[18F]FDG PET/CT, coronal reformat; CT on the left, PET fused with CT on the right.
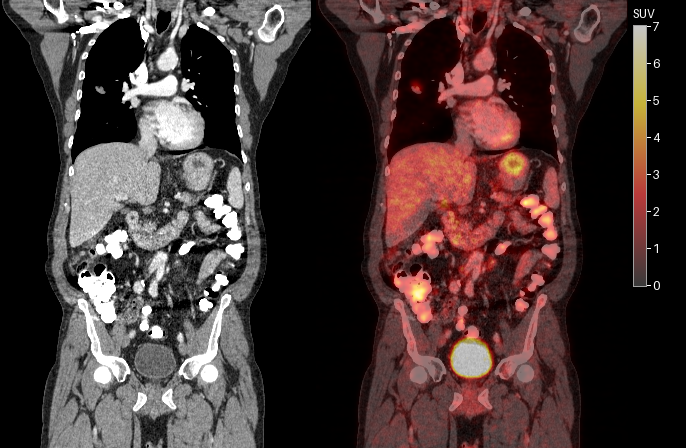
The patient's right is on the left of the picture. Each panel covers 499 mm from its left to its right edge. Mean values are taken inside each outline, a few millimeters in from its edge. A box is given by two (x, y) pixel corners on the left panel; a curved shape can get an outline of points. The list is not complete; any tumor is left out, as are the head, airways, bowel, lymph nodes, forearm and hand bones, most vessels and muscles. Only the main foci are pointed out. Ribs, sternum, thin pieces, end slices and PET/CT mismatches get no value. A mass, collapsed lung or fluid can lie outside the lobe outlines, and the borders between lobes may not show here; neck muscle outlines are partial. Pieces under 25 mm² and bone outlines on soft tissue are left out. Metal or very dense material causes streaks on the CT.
The plane lies in the middle of the trunk.
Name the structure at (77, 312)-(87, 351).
Right gluteus minimus, mean SUV 0.7.
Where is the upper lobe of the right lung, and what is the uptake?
At (82, 18)-(143, 102); mean SUV 0.3.
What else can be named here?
Upper lobe of the left lung: (181, 25)-(237, 135); mean SUV 0.4
Left humerus: (258, 4)-(283, 41); mean SUV 0.5
Right atrium: (139, 117)-(154, 139); mean SUV 1.2
Lower lobe of the left lung: (204, 126)-(241, 158) and (171, 150)-(189, 154); mean SUV 0.2
Left clavicle: (204, 7)-(213, 15)
Pulmonary artery: (126, 74)-(176, 96); mean SUV 1.9
Stomach with its contents: (182, 151)-(213, 190); mean SUV 3.1; within 1 cm of its outline or inside it: SUV up to 5.2 here
Bladder: (134, 344)-(174, 378); peak above the display maximum of SUV 7
Aorta: (157, 52)-(177, 70) and (154, 251)-(166, 263); mean SUV 1.9
Left pubis: (161, 388)-(175, 409)
Left ribs: (197, 22)-(207, 28) and (218, 35)-(223, 40) and (230, 49)-(235, 54) and (233, 63)-(237, 71) and (233, 85)-(237, 93) and (235, 104)-(238, 115) and (237, 125)-(241, 137) and (241, 151)-(246, 162) and (246, 183)-(248, 189)
Left common iliac artery: (149, 264)-(163, 295); mean SUV 2.0
Left gluteus medius: (229, 308)-(245, 353); mean SUV 0.7
Left gluteus minimus: (220, 315)-(234, 362); mean SUV 0.8
Left lobe of the thyroid: (172, 4)-(177, 22)
Right iliac vein: (121, 335)-(128, 347)
Spleen: (227, 168)-(243, 208); mean SUV 1.7
IVC: (139, 136)-(156, 155); mean SUV 1.7
Liver: (69, 142)-(160, 246); mean SUV 2.4
Right pubis: (133, 392)-(146, 411)
Right gluteus medius: (68, 318)-(76, 339)
Right iliopsoas muscle: (93, 316)-(123, 354) and (82, 380)-(98, 407); mean SUV 0.8
Left iliac artery: (177, 333)-(182, 341)
Left femur: (200, 362)-(217, 382); mean SUV 0.6
Right iliac bone, acetabulum and superior pubic ramus: outline (80, 298) (86, 303) (101, 353) (105, 356) (111, 355) (121, 358) (128, 365) (129, 373) (125, 379) (118, 381) (112, 370) (106, 368) (106, 365) (97, 361) (94, 356) (91, 349) (92, 341) (87, 332) (86, 318) (77, 304) (77, 300); mean SUV 1.0
Heart muscle: outline (186, 108) (195, 109) (203, 117) (205, 126) (203, 139) (199, 144) (189, 149) (173, 149) (167, 144) (168, 141) (174, 143) (189, 141) (196, 132) (194, 119) (183, 112); mean SUV 1.9
Portal or splenic vein: (113, 194)-(126, 199) and (174, 193)-(180, 197)
Right humerus: (43, 0)-(67, 22); mean SUV 0.6
Pancreas: (178, 192)-(199, 206) and (143, 222)-(154, 232); mean SUV 2.4
Right clavicle: (114, 1)-(121, 9)
Right ribs: (118, 14)-(128, 17) and (100, 23)-(107, 28) and (89, 40)-(95, 45) and (82, 52)-(87, 58) and (79, 71)-(83, 78) and (77, 89)-(81, 99) and (75, 109)-(79, 120) and (68, 136)-(72, 147) and (69, 166)-(72, 174)
Left external iliac or femoral vein: (178, 341)-(187, 354)
Left ventricle: (169, 113)-(195, 142); mean SUV 2.2
Right lobe of the thyroid: (151, 0)-(156, 17)
Left atrium: (145, 100)-(182, 139); mean SUV 2.0
Right iliac artery: (129, 330)-(134, 336)
Left iliopsoas muscle: (185, 307)-(217, 353) and (206, 376)-(225, 405); mean SUV 0.7
Lower lobe of the right lung: (71, 108)-(135, 160); mean SUV 0.4
Left iliac bone, acetabulum and superior pubic ramus: outline (226, 293) (229, 294) (229, 302) (221, 312) (219, 332) (215, 339) (217, 342) (215, 354) (212, 357) (205, 358) (191, 378) (179, 375) (179, 369) (185, 359) (206, 353) (214, 320) (218, 316) (221, 297); mean SUV 1.5
Right common iliac artery: (133, 280)-(143, 292) and (149, 263)-(156, 272); mean SUV 1.9
Right femur: (93, 365)-(111, 383); mean SUV 0.6
Middle lobe of the right lung: (80, 95)-(133, 115); mean SUV 0.4
There is increased uptake outside the named organs at (95, 285)-(108, 299), (207, 199)-(215, 204) and (218, 207)-(227, 212) (highest among them: SUV up to 6.2 here).